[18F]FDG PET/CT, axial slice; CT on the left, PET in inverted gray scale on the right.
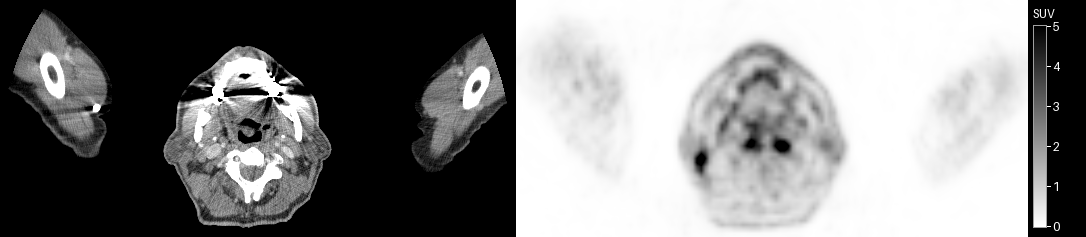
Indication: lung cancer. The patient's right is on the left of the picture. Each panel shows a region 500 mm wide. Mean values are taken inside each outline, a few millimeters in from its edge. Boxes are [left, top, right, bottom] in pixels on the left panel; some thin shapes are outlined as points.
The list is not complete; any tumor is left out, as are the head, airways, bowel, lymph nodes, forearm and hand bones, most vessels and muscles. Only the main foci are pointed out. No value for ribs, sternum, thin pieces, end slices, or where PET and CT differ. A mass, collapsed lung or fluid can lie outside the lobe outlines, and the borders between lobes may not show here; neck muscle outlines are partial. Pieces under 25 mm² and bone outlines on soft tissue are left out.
Level of the upper cervical spine.
The left humerus is at [463, 67, 489, 109], SUVmean about 0.6. The right humerus is at [40, 52, 64, 99], SUVmean about 0.8. Cervical vertebra, outline 251,147 262,153 262,162 251,165 234,155 231,160 237,163 240,177 253,183 268,166 280,172 280,177 264,183 257,200 252,191 246,202 243,187 231,177 226,167 228,153 234,150 245,152 and [274, 155, 282, 163], SUVmean about 1.4.
Focal uptake at the level of the upper neck, left of the midline, next to the spine, at [254, 134, 275, 154]: peak over SUV 5, where the scale ends. There is a focus of increased uptake at the level of the upper neck, far right of the midline (peak over SUV 5, where the scale ends), at [178, 148, 191, 174]. Focal uptake at the level of the upper neck, right of the midline, next to the spine, at [225, 114, 257, 151]: peak over SUV 5, where the scale ends. Focal uptake at the level of the upper neck, over 4 cm in front of the spine, near the midline, at [223, 69, 262, 93]: peak SUV 4.3 in this picture. A focus of increased uptake lies at the level of the upper neck, far right of the midline, at [204, 117, 212, 132]; peak SUV 3.6 in this picture. A focus of increased uptake lies at the level of the upper neck, right of the midline, in front of the spine, at [215, 103, 221, 114]; peak SUV 3.5 in this picture.